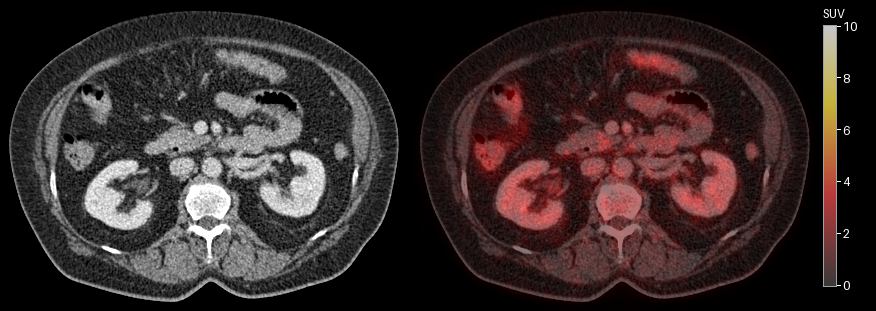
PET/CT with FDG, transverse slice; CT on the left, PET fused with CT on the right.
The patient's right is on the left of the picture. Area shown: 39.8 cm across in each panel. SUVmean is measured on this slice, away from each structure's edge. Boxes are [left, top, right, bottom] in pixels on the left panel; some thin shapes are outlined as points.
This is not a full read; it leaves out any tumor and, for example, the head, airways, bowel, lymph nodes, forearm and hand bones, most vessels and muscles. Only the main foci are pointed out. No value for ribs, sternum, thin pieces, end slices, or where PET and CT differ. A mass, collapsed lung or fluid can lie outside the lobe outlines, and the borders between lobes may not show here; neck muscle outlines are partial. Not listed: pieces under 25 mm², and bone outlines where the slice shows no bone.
Abdominal level.
On this slice:
Left kidney: [260, 151, 325, 216]; SUVmean 2.6
Right kidney: [84, 160, 151, 228]; SUVmean 2.6
Pancreas: [161, 126, 209, 151]; SUVmean 1.9
Aorta: [201, 157, 222, 176]; SUVmean 1.9
Inferior vena cava: [169, 157, 194, 175]; SUVmean 2.2
Left deep back muscles: [215, 234, 283, 278]; SUVmean 0.9
Right deep back muscles: [134, 239, 203, 279]; SUVmean 0.9
Left psoas: [232, 197, 236, 219]
Right psoas: [178, 203, 185, 221]
Vertebra: [185, 185, 229, 220] and outline 219,225 226,225 227,227 224,227 220,233 212,237 208,258 207,239 194,230 190,230 190,227 210,231; SUVmean 2.4
Right ribs: [50, 171, 56, 195] and [101, 246, 119, 252]
Left ribs: [352, 168, 357, 184] and [314, 229, 326, 238]